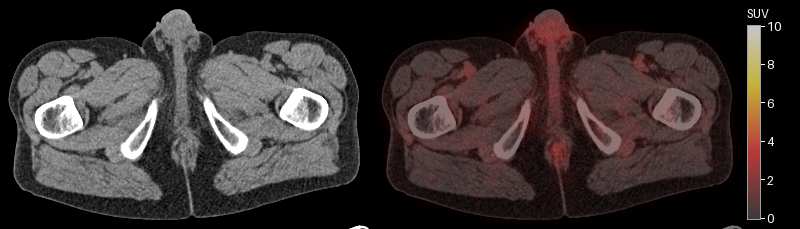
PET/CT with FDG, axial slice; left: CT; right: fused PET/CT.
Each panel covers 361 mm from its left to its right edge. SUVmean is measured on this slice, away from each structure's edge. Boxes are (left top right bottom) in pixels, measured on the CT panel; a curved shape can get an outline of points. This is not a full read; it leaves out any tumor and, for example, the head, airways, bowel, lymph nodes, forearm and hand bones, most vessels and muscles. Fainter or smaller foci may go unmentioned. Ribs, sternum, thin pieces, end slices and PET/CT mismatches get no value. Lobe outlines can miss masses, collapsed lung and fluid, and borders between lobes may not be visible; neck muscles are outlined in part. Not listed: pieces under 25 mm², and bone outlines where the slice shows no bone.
The slice passes through the pelvis.
The left gluteus maximus is at (219 138 333 192), SUVmean 0.5. Right gluteus maximus, (34 147 156 197), SUVmean 0.5. Right iliopsoas at (71 89 81 100). Left inferior pubic (ischiopubic) ramus and ischium, outline 205,96 223,120 247,136 242,151 232,152 223,145 206,114, SUVmean 0.9. Right inferior pubic (ischiopubic) ramus and ischium, outline 154,100 156,115 147,142 136,157 126,157 120,147 145,120, SUVmean 0.7. Left femur, (280 88 327 129), SUVmean 0.7. The right femur is at (35 95 83 138), SUVmean 0.6.